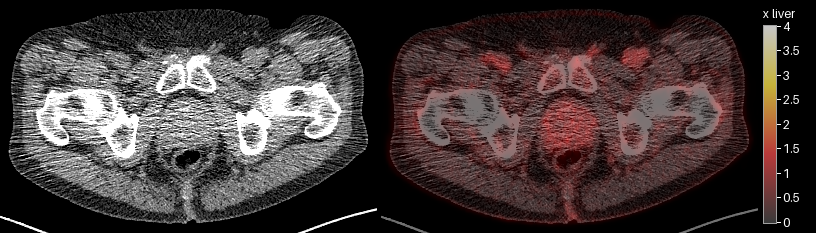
PET/CT with FDG, transverse slice; left: CT; right: fused PET/CT.
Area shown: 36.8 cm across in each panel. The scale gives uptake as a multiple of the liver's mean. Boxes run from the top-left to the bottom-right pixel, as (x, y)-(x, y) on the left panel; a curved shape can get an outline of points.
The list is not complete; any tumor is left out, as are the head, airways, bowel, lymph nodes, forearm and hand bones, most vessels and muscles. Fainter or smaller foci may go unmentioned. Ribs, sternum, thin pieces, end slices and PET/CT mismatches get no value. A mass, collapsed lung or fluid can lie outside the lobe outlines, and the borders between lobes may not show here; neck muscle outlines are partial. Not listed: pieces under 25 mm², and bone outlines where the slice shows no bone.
The slice passes through the pelvis.
On this slice:
Left femoral artery: (259, 48)-(267, 57)
Right femoral artery: (105, 51)-(114, 61)
Left femoral vein: (242, 49)-(258, 64)
Right femoral vein: (114, 52)-(130, 67)
Left gluteus maximus: outline (334, 137) (341, 139) (335, 153) (306, 172) (233, 204) (216, 208) (206, 204) (205, 189) (211, 183) (255, 168) (288, 149) (316, 145); about 0.3 x liver
Right gluteus maximus: outline (31, 139) (158, 186) (167, 194) (168, 207) (148, 210) (55, 175) (29, 153); about 0.3 x liver
Left iliopsoas muscle: (271, 54)-(302, 79); about 0.3 x liver
Right iliopsoas muscle: (72, 57)-(107, 81); about 0.3 x liver
Left ischium: (236, 109)-(271, 155); about 0.3 x liver
Left pubis: (186, 55)-(216, 91); about 0.7 x liver
Right acetabulum and ischium: (100, 112)-(138, 158); about 0.3 x liver
Right pubis: (156, 58)-(184, 93); about 0.6 x liver
Left femur: (258, 83)-(341, 138); about 0.1 x liver
Right femur: (36, 88)-(117, 144); about 0.1 x liver